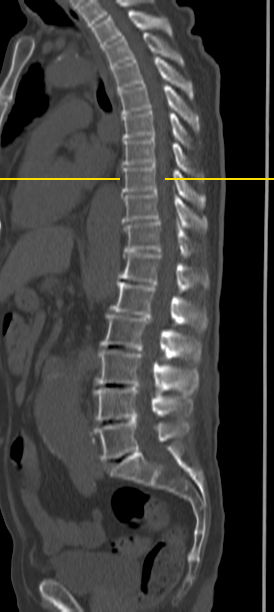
The yellow line on this side view shows where the following axial slice lies.
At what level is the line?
The line crosses the T9 vertebral body.
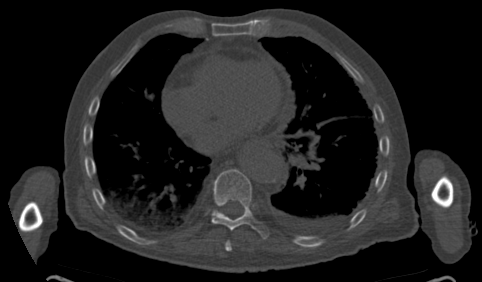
CT, axial slice, bone window.
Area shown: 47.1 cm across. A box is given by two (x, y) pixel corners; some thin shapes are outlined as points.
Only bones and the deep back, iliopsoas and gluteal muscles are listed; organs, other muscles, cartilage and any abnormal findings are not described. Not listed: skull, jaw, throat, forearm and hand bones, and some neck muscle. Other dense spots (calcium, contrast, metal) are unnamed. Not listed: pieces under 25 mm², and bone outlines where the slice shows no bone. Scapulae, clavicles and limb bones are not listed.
On this slice:
Part of T8: (225, 240)-(230, 249)
T9 vertebra: (211, 169)-(269, 239)
Left 4th rib: (337, 55)-(363, 82)
Left 5th rib: (374, 106)-(383, 122)
Left 6th rib: (381, 136)-(389, 155)
Left 7th rib: (374, 172)-(386, 192)
Left 8th rib: (347, 209)-(364, 229)
Left 9th rib: (293, 235)-(323, 247)
Right 4th rib: (111, 46)-(136, 75)
Right 5th rib: (90, 98)-(98, 115)
Right 6th rib: (83, 126)-(92, 145)
Right 7th rib: (85, 158)-(95, 179)
Right 8th rib: (93, 189)-(104, 209)
Right 9th rib: (117, 226)-(156, 243)
Sternum: (211, 21)-(253, 35)
Left deep back muscles: (234, 229)-(286, 252)
Right deep back muscles: (177, 227)-(224, 251)